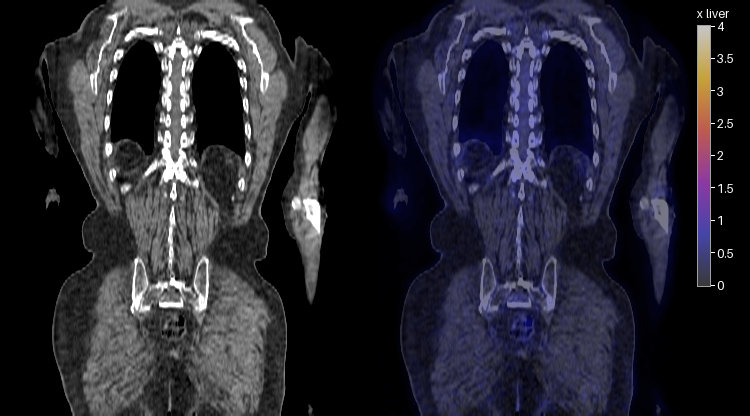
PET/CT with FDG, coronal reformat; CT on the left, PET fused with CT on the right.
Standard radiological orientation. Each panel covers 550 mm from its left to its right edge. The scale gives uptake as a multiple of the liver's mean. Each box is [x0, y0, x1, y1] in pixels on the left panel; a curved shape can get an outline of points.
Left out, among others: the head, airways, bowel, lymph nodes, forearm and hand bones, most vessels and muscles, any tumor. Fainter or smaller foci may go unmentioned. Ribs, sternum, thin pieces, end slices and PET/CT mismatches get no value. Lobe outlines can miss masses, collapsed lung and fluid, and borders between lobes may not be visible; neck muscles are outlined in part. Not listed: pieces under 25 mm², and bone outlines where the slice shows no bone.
The plane lies in the back part of the trunk.
| Structure | Location | Uptake |
|---|---|---|
| left lower lobe | [193, 44, 244, 155] | mean uptake 0.2 times the liver's |
| right lower lobe | [111, 47, 160, 152] | mean uptake 0.2 times the liver's |
| right upper lobe | [124, 44, 148, 62] | - |
| left deep back muscles | [175, 188, 215, 281] and [182, 19, 201, 43] | mean uptake 0.2 times the liver's |
| right deep back muscles | [128, 185, 168, 281] and [155, 16, 175, 43] | mean uptake 0.2 times the liver's |
| left gluteus maximus | [188, 269, 267, 415] | mean uptake 0.2 times the liver's |
| right gluteus maximus | [87, 266, 149, 412] | mean uptake 0.2 times the liver's |
| left ilium | [194, 256, 207, 309] | mean uptake 0.2 times the liver's |
| right ilium | [131, 256, 147, 309] | mean uptake 0.2 times the liver's |
| sacrum | [159, 275, 201, 309] and [139, 282, 166, 312] | mean uptake 0.3 times the liver's |
| left humerus | [293, 200, 299, 209] | - |
| left scapula | outline 235,19 249,19 243,25 243,30 255,44 262,63 262,71 266,72 267,75 267,87 263,93 260,90 260,63 252,49 252,44 247,43 241,25 | - |
| right scapula | outline 115,13 120,13 120,15 117,16 110,43 107,43 102,50 96,78 96,93 94,93 90,78 97,71 101,47 109,40 113,27 111,16 114,16 | - |
| vertebrae (parts of 14 levels) | [177, 28, 179, 33] and [159, 31, 162, 33] and [194, 31, 199, 40] and [172, 38, 186, 49] and [164, 47, 174, 55] and [181, 50, 190, 55] and [168, 63, 171, 77] and [182, 63, 185, 77] and [166, 81, 171, 99] and [180, 81, 185, 96] and [166, 100, 170, 112] and [180, 100, 184, 112] and [165, 116, 170, 124] and [181, 116, 185, 127] and [164, 131, 170, 146] and [180, 134, 186, 146] and [158, 150, 188, 180] and [161, 172, 165, 184] and [183, 172, 190, 184] and [170, 181, 176, 199] and [193, 181, 197, 187] and [169, 206, 174, 224] and [168, 228, 172, 243] and [169, 247, 173, 255] and [168, 260, 171, 268] | - |
| right ribs | [125, 28, 151, 40] and [155, 44, 163, 49] and [114, 50, 121, 62] and [161, 59, 166, 71] and [110, 69, 116, 80] and [163, 75, 166, 87] and [107, 91, 111, 105] and [162, 94, 165, 105] and [161, 113, 164, 121] and [105, 116, 108, 130] and [158, 134, 162, 140] and [106, 144, 110, 155] and [145, 163, 157, 174] and [110, 169, 114, 180] and [121, 185, 128, 193] | - |
| left ribs | [205, 31, 238, 49] and [194, 47, 201, 52] and [238, 59, 245, 71] and [187, 59, 193, 71] and [241, 78, 246, 90] and [186, 78, 189, 90] and [244, 97, 247, 112] and [186, 97, 188, 105] and [187, 116, 191, 121] and [245, 125, 250, 137] and [189, 134, 193, 143] and [246, 153, 250, 165] and [190, 160, 195, 165] and [239, 178, 243, 190] | - |